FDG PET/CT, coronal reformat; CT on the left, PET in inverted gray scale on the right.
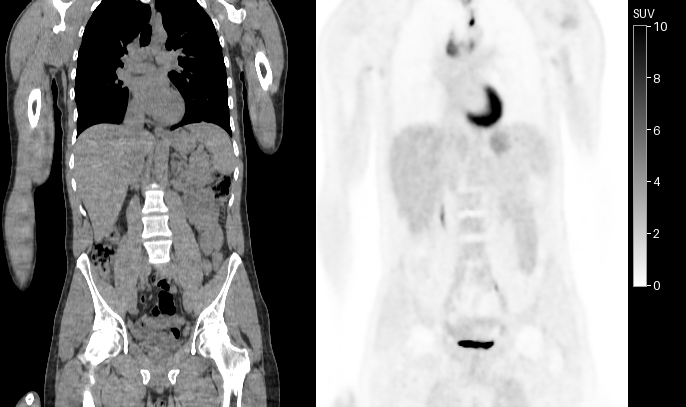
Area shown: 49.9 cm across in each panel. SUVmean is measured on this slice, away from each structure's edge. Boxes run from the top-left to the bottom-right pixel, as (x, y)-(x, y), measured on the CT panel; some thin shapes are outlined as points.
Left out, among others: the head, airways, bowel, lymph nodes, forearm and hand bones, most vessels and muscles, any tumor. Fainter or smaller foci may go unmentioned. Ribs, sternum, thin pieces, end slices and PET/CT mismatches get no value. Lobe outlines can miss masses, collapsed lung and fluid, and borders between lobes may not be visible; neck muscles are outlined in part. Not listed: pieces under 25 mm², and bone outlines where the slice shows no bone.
The plane lies in the middle of the trunk.
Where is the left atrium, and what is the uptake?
At (132, 75)-(169, 115); SUVmean about 1.5.
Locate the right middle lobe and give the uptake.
At (75, 75)-(128, 103); SUVmean about 0.4.
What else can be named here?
Urinary bladder: (140, 340)-(176, 348); peak over SUV 10, where the scale ends
Right gluteus medius: (58, 270)-(82, 348); SUVmean about 0.9
Left ventricle: (163, 96)-(176, 117)
Stomach: (169, 130)-(196, 153); SUVmean about 3.1
Left gluteus minimus: (224, 288)-(242, 343); SUVmean about 0.8
Left iliac vein: (160, 263)-(174, 276) and (183, 295)-(191, 313); SUVmean about 1.6
Right scapula: (52, 0)-(74, 32); SUVmean about 0.5
Liver: (75, 125)-(135, 241) and (139, 132)-(153, 153); SUVmean about 1.9
Right ilium and acetabulum: outline (80, 254) (86, 254) (89, 273) (98, 294) (110, 310) (121, 319) (126, 335) (125, 353) (123, 342) (117, 339) (114, 334) (96, 332) (93, 329) (95, 318) (94, 303) (87, 281) (77, 266); SUVmean about 0.8
Left femur: (199, 328)-(249, 406); SUVmean about 0.4
Left iliopsoas: outline (171, 191) (181, 203) (185, 224) (192, 235) (193, 243) (198, 253) (201, 274) (200, 285) (204, 286) (210, 281) (222, 263) (227, 261) (226, 276) (217, 294) (207, 306) (198, 311) (194, 310) (184, 294) (174, 271) (173, 233) (169, 225) (170, 211) (166, 201); SUVmean about 0.6
Right iliopsoas: (91, 200)-(140, 315); SUVmean about 0.6
Right pubic bone: (140, 370)-(149, 383)
Pancreas: (180, 154)-(211, 183); SUVmean about 1.4
Left gluteus medius: (232, 267)-(257, 341); SUVmean about 0.7
Right lower lobe: (77, 96)-(126, 134); SUVmean about 0.4
Vertebrae (parts of four levels): (140, 0)-(149, 3) and (142, 191)-(166, 211) and (142, 216)-(170, 236) and (144, 240)-(170, 262); SUVmean about 1.6
Inferior vena cava: (124, 112)-(144, 190); SUVmean about 1.3
Right upper lobe: (75, 0)-(150, 83); SUVmean about 0.3
Right femur: (81, 328)-(119, 369) and (83, 389)-(93, 406) and (90, 375)-(93, 383); SUVmean about 0.3
Left ilium and acetabulum: outline (233, 253) (237, 254) (240, 262) (229, 282) (223, 302) (222, 318) (226, 331) (205, 332) (201, 338) (196, 340) (195, 352) (191, 353) (193, 335) (198, 318) (201, 312) (219, 294) (227, 276) (229, 261); SUVmean about 0.9
Right ribs: (91, 2)-(98, 11) and (79, 28)-(82, 36) and (73, 51)-(76, 60) and (71, 70)-(75, 78) and (70, 89)-(73, 99) and (73, 109)-(76, 120) and (72, 132)-(75, 143) and (69, 154)-(72, 167) and (71, 179)-(75, 190) and (80, 207)-(84, 215)
Aorta: (154, 140)-(168, 178) and (153, 32)-(166, 41); SUVmean about 1.5
Left adrenal gland: (171, 156)-(175, 174)
Right atrium: (127, 100)-(141, 117); SUVmean about 1.5
Right gluteus minimus: (80, 279)-(93, 336); SUVmean about 0.9
Left lower lobe: (179, 84)-(231, 136); SUVmean about 0.4
Right iliac artery: (136, 277)-(143, 288)
Pulmonary artery: (125, 63)-(153, 73) and (156, 53)-(172, 64); SUVmean about 1.3
Left scapula: (218, 0)-(244, 24); SUVmean about 1.0
Spleen: (188, 123)-(234, 174); SUVmean about 1.5
Left pubic bone: (168, 368)-(178, 383); SUVmean about 1.1
Right iliac vein: (139, 256)-(148, 276) and (127, 295)-(135, 313); SUVmean about 1.5
Myocardium: (160, 91)-(185, 124); over SUV 10, where the scale ends
Left humerus: (255, 53)-(271, 90); SUVmean about 0.3
Right humerus: (28, 89)-(40, 127); SUVmean about 0.3
Left upper lobe: (155, 0)-(226, 94); SUVmean about 0.3
Left ribs: (196, 0)-(205, 8) and (213, 21)-(218, 29) and (219, 37)-(223, 46) and (224, 58)-(228, 67) and (227, 79)-(231, 87) and (228, 98)-(231, 108) and (230, 118)-(233, 131) and (233, 142)-(237, 155) and (234, 168)-(237, 180) and (229, 195)-(232, 204)
There is a focus of increased uptake in the chest, near the midline, next to the left upper lobe (peak over SUV 10, where the scale ends), at (152, 11)-(158, 27). A focus of increased uptake lies in the chest, right of the midline, next to the right upper lobe, at (129, 39)-(146, 57); peak SUV 6.7 in this picture. A focus of increased uptake lies in the chest, near the midline, next to the aorta, at (151, 42)-(158, 52); peak SUV 4.8 in this picture. There is a focus of increased uptake in the chest, near the midline, next to the left upper lobe and the spine (peak SUV 4.0 in this picture), at (148, 0)-(154, 3). At the edge of a vertebra, degenerative change or muscle can take up FDG; infection, inflammation or a tumor can look the same.
There is increased uptake at (125, 214)-(126, 220) (peak SUV 4.8 in this picture).